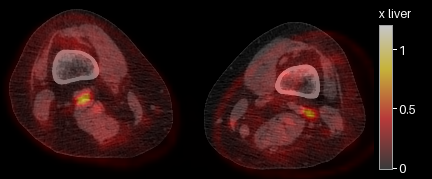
18F-FDG PET/CT, axial view; PET fused with CT.
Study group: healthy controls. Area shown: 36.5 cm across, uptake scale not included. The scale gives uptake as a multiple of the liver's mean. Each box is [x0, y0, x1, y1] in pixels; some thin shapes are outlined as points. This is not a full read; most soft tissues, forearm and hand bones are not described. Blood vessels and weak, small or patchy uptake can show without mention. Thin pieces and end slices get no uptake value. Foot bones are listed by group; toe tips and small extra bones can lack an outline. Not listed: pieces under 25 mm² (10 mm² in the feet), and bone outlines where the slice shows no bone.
The slice passes through the thighs.
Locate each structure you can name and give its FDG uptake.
Left femur, [275, 64, 319, 98], mean uptake 0.2 times the liver's. Right femur [52, 49, 99, 84]: mean uptake 0.1 times the liver's.